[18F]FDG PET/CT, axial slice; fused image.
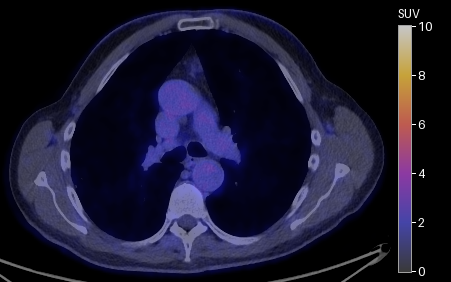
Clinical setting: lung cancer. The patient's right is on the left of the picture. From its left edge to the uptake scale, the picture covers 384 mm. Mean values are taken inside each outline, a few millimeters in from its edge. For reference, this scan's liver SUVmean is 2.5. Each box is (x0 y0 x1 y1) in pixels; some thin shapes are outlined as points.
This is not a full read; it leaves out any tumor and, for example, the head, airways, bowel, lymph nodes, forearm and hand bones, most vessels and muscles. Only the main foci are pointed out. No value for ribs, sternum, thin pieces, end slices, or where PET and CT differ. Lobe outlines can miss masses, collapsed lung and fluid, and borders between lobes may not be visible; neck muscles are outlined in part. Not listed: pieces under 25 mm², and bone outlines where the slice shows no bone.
Thoracic level.
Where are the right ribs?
At (96 57 125 93) and (64 123 74 140) and (61 152 69 171) and (68 188 87 221) and (135 213 171 246).
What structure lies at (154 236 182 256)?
Right deep back muscles, SUVmean 1.2.
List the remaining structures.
Sternum: (178 17 212 30)
Left deep back muscles: (193 235 225 256); SUVmean 0.9
Vertebrae (parts of two levels): (168 184 203 218) and (171 224 183 232) and (189 224 204 234) and (171 228 205 258)
Left upper lobe: (194 30 310 156); SUVmean 0.4, well below the liver
Left lower lobe: (206 155 308 236); SUVmean 0.5, well below the liver
Right upper lobe: (71 30 193 186); SUVmean 0.4, well below the liver
Left ribs: (280 65 302 102) and (312 131 320 145) and (308 156 317 170) and (287 188 306 217) and outline 205,212 213,224 224,233 241,239 254,238 255,241 237,244 221,238 204,222 203,214
Right lower lobe: (77 164 182 240); SUVmean 0.5, well below the liver
Right scapula: outline 41,172 45,174 59,209 70,221 83,226 86,230 85,233 74,227 60,213 49,189 35,183 35,179
Aorta: (158 80 199 114) and (192 158 223 191); SUVmean 2.2, similar to the liver
Pulmonary artery: (195 109 237 157); SUVmean 2.2, similar to the liver
Left scapula: outline 339,163 347,166 348,171 335,181 329,193 317,207 304,220 291,228 291,224 304,217 329,190 334,179 335,167